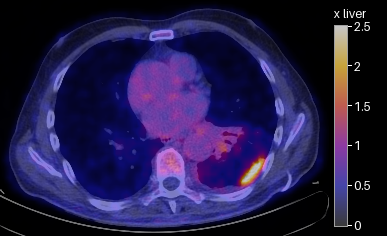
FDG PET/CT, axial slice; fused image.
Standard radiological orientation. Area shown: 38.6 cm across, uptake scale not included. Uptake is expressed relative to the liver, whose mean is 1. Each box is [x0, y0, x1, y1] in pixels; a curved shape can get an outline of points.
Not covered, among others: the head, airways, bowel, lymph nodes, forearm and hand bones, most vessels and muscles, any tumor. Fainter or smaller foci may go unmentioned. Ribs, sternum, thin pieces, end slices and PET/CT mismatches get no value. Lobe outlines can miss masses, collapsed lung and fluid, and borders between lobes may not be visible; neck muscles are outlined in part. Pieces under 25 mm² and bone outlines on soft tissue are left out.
Chest.
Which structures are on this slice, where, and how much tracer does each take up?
Outlined structures:
- Right lower lobe: [55, 105, 162, 199]; mean uptake 0.4 times the liver's
- Right middle lobe: [55, 42, 143, 120]; mean uptake 0.2 times the liver's
- Left upper lobe: [168, 32, 276, 136]; mean uptake 0.2 times the liver's
- Right upper lobe: [114, 39, 152, 53]
- Left atrium: [145, 95, 202, 135]; mean uptake 0.8 times the liver's
- Right atrium: [126, 72, 148, 113]; mean uptake 0.9 times the liver's
- Aorta: [137, 64, 172, 96] and [183, 133, 211, 161]; mean uptake 0.8 times the liver's
- Junction of the right ventricular outflow tract and the main pulmonary artery: [169, 54, 194, 79]
- Left deep back muscles: [177, 198, 205, 213]; mean uptake 0.4 times the liver's
- Right deep back muscles: [135, 199, 168, 215]; mean uptake 0.4 times the liver's
- Left scapula: [285, 114, 304, 148]
- Right scapula: outline 29,148 59,173 60,176 50,173 41,164 36,162 31,156
- Sternum: [150, 30, 173, 40]
- Vertebrae (parts of two levels): outline 169,149 181,157 183,184 201,197 198,203 183,194 172,197 159,195 148,203 143,203 143,198 159,187 157,159 160,153 and [169, 200, 175, 211]; mean uptake 1.1 times the liver's
- Right ribs: [53, 67, 67, 91] and [47, 111, 53, 128] and [50, 135, 58, 150] and [63, 161, 74, 183] and outline 152,178 155,180 154,184 139,201 132,205 119,209 102,209 89,200 109,203 125,202 144,190
- Left ribs: [260, 61, 274, 82] and [275, 99, 283, 115] and [274, 127, 282, 144] and [262, 154, 273, 177] and outline 187,176 202,190 213,194 228,195 247,187 251,190 239,199 207,199 188,184
A focus of increased uptake lies in the chest, left of the midline, next to a left rib, at [239, 157, 264, 185]; peak above 2.5 times the liver's mean, the top of the scale.